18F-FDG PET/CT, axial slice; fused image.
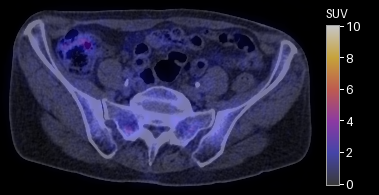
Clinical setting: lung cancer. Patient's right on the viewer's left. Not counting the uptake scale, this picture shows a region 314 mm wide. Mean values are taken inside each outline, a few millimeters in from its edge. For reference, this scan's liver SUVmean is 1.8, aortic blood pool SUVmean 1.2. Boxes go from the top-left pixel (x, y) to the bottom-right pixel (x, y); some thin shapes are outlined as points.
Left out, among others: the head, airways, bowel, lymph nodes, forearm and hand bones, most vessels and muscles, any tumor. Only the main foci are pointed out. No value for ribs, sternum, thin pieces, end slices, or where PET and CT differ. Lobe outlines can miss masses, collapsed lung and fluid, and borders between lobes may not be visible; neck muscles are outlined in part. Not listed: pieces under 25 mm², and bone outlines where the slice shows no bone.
Pelvic level.
Left iliac artery: (196, 82) to (203, 90). Right iliac artery at (124, 69) to (130, 79). The left iliac vein is at (182, 85) to (201, 101). Left paraspinal muscles, (157, 149) to (189, 171), mean SUV 0.6. The right paraspinal muscles are at (117, 145) to (146, 168), mean SUV 0.6. Left gluteus maximus, (217, 134) to (267, 167), mean SUV 0.5. Right gluteus maximus outline (40, 114) (49, 115) (86, 143) (95, 158) (85, 161) (65, 150) (43, 130): mean SUV 0.5. Left gluteus medius, outline (293, 69) (300, 77) (300, 87) (287, 110) (276, 121) (233, 141) (231, 134) (244, 115) (269, 97), mean SUV 0.7. Right gluteus medius outline (25, 51) (35, 57) (75, 106) (81, 117) (81, 131) (71, 130) (34, 96) (20, 61): mean SUV 0.7. Left psoas muscle, (202, 68) to (226, 99), mean SUV 0.9. The left iliacus muscle is at outline (268, 75) (269, 79) (266, 84) (243, 102) (229, 107) (219, 105) (220, 100) (226, 100) (239, 92) (249, 91). Right psoas muscle, (97, 60) to (124, 88), mean SUV 0.8. Right iliacus muscle, outline (60, 66) (76, 77) (106, 89) (107, 93) (96, 96) (76, 87) (63, 74), mean SUV 1.1. Left iliac bone outline (282, 40) (289, 40) (296, 49) (286, 73) (236, 118) (223, 151) (200, 167) (191, 155) (199, 147) (202, 137) (213, 128) (217, 112) (243, 105) (267, 84) (276, 67): mean SUV 1.3. The right iliac bone is at outline (37, 18) (42, 20) (47, 48) (58, 70) (79, 91) (100, 102) (103, 100) (103, 122) (115, 143) (112, 148) (116, 149) (110, 158) (102, 156) (91, 144) (73, 95) (40, 59) (25, 34) (27, 26), mean SUV 1.3. Sacrum, (102, 100) to (213, 159), mean SUV 1.7. Vertebra, (134, 86) to (190, 107), mean SUV 1.6.